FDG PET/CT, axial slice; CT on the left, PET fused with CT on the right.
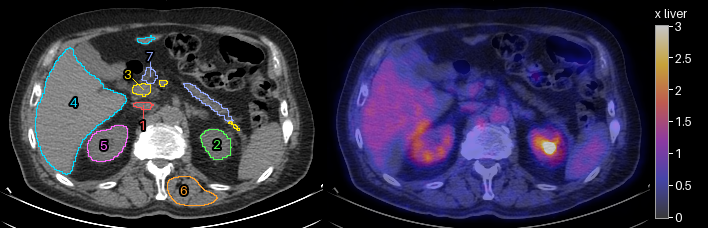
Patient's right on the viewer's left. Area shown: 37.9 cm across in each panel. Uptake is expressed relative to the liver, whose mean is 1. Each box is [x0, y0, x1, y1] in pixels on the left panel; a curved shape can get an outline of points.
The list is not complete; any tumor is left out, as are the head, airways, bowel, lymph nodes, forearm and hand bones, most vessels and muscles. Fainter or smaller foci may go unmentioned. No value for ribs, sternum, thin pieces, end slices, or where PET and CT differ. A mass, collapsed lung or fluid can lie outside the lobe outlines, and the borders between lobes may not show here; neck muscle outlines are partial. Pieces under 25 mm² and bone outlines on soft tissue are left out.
The slice passes through the abdomen.
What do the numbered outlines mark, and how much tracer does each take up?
1: inferior vena cava
2: left kidney, mean uptake 2.6 times the liver's
3: portal and splenic vein
4: liver, mean uptake on this slice 1.0 times the whole liver's mean
5: right kidney, mean uptake 1.3 times the liver's
6: left deep back muscles, mean uptake 0.4 times the liver's
7: pancreas
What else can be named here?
Left adrenal gland: [187, 106, 207, 118]
Gallbladder: [74, 43, 109, 77]; mean uptake 0.6 times the liver's
Spleen: [238, 122, 281, 179]; mean uptake 0.8 times the liver's
Aorta: [161, 107, 182, 124]; mean uptake 1.0 times the liver's
Right deep back muscles: [96, 177, 153, 205]; mean uptake 0.5 times the liver's
Right psoas: [131, 156, 135, 161]
Vertebra: [139, 128, 184, 159] and [149, 166, 169, 199]
Right ribs: [30, 90, 38, 105] and [29, 129, 34, 148] and [56, 174, 72, 185] and [99, 182, 115, 188]
Left ribs: [281, 101, 287, 115] and [284, 123, 291, 141] and [258, 167, 272, 181] and [210, 185, 228, 189]
Increased uptake in or close to the left kidney lies at [209, 139, 230, 154]; peak above 3 times the liver's mean, the top of the scale.